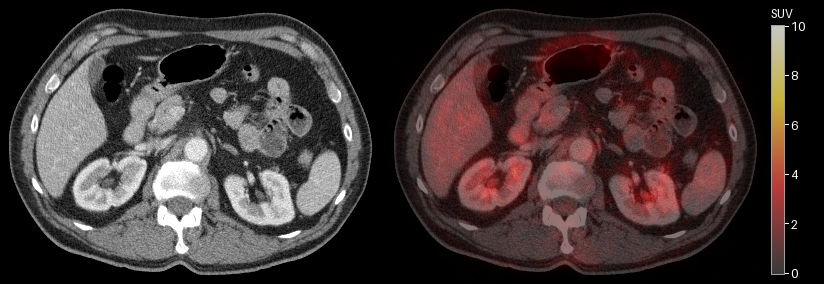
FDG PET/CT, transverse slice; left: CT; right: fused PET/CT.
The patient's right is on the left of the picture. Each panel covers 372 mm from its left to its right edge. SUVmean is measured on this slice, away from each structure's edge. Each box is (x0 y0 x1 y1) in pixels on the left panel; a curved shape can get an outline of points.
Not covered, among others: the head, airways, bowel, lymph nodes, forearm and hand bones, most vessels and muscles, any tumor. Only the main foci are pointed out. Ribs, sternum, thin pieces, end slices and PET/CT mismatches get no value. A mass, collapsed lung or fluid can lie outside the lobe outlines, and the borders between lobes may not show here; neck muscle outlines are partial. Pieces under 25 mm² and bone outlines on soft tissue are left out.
Abdominal level.
[{"structure": "left adrenal gland", "location": "(219 143 237 155)"}, {"structure": "gallbladder", "location": "(88 59 104 88)", "uptake": "SUVmean about 1.5"}, {"structure": "left kidney", "location": "(224 171 294 224)", "uptake": "SUVmean about 1.7"}, {"structure": "right kidney", "location": "(73 156 146 210)", "uptake": "SUVmean about 2.3"}, {"structure": "liver", "location": "(36 49 109 198) and (136 56 158 61)", "uptake": "SUVmean about 1.7"}, {"structure": "pancreas", "location": "(148 94 184 132) and (272 165 278 170)", "uptake": "SUVmean about 1.6"}, {"structure": "spleen", "location": "(296 151 340 215)", "uptake": "SUVmean about 1.3"}, {"structure": "stomach", "location": "(141 42 231 101)", "uptake": "SUVmean about 0.9"}, {"structure": "aorta", "location": "(184 139 207 161)", "uptake": "SUVmean about 1.6"}, {"structure": "inferior vena cava", "location": "(147 137 167 148)"}, {"structure": "portal and splenic vein", "location": "(168 106 184 121)"}, {"structure": "left deep back muscles", "location": "(188 222 269 261)", "uptake": "SUVmean about 0.6"}, {"structure": "right deep back muscles", "location": "(96 220 172 256)", "uptake": "SUVmean about 0.5"}, {"structure": "left psoas", "location": "(210 185 217 205)"}, {"structure": "right psoas", "location": "(144 182 149 199)"}, {"structure": "vertebrae (parts of two levels)", "location": "(155 162 194 196) and (158 206 166 222) and (193 208 200 224) and (164 214 194 252)"}, {"structure": "right ribs", "location": "(45 76 56 92) and (31 116 37 132) and (33 179 41 193) and (75 223 92 229)"}, {"structure": "left ribs", "location": "(332 91 340 101) and (344 126 351 139) and (335 191 344 204) and (279 231 298 238)"}]